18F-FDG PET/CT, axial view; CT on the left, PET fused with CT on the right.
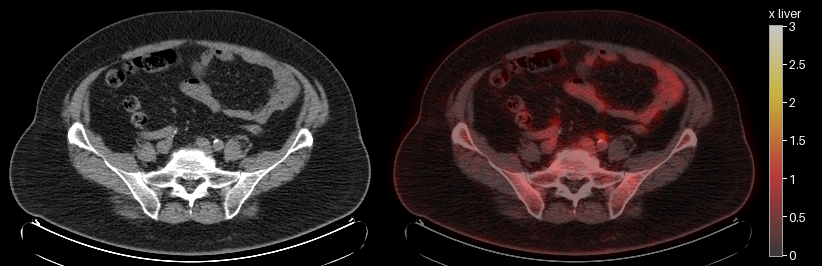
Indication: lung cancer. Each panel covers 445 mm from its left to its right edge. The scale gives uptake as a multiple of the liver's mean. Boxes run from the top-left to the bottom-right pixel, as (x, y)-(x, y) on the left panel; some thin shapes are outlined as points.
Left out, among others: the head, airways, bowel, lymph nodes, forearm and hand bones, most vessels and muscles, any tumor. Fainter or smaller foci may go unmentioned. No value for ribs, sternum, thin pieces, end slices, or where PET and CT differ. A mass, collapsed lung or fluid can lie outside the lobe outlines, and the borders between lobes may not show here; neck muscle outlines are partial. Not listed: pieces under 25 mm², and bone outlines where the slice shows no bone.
Pelvic level.
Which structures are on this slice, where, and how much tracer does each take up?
The left iliac artery is at (213, 139)-(223, 150). The right iliac artery is at (142, 126)-(175, 137). The left iliac vein is at (196, 138)-(211, 154). Right iliac vein: (157, 141)-(168, 153). Left deep back muscles (195, 198)-(221, 222): mean uptake 0.3 times the liver's. Right deep back muscles, (160, 198)-(186, 221), mean uptake 0.3 times the liver's. Left gluteus maximus at (248, 207)-(254, 212). Right gluteus maximus (110, 198)-(138, 217): mean uptake 0.2 times the liver's. The left gluteus medius is at outline (302, 148) (308, 152) (303, 167) (276, 189) (256, 196) (254, 192) (262, 180), mean uptake 0.2 times the liver's. Right gluteus medius, outline (72, 147) (98, 160) (127, 187) (131, 196) (126, 197) (82, 175) (69, 158), mean uptake 0.2 times the liver's. The left iliacus is at outline (294, 130) (295, 137) (281, 156) (256, 169) (245, 168) (244, 165) (249, 160) (278, 148), mean uptake 0.2 times the liver's. The left psoas is at (223, 136)-(249, 159), mean uptake 0.2 times the liver's. The right iliopsoas is at (92, 138)-(154, 170), mean uptake 0.3 times the liver's. Left ilium outline (302, 129) (310, 134) (311, 144) (292, 152) (263, 175) (237, 212) (227, 218) (227, 193) (236, 185) (241, 173) (252, 173) (273, 165) (285, 155): mean uptake 0.6 times the liver's. The right ilium is at outline (76, 123) (82, 125) (89, 143) (111, 164) (125, 172) (140, 173) (142, 182) (155, 194) (159, 203) (156, 218) (144, 211) (127, 184) (99, 156) (70, 142) (68, 132), mean uptake 0.6 times the liver's. Sacrum (142, 150)-(239, 206): mean uptake 0.6 times the liver's.